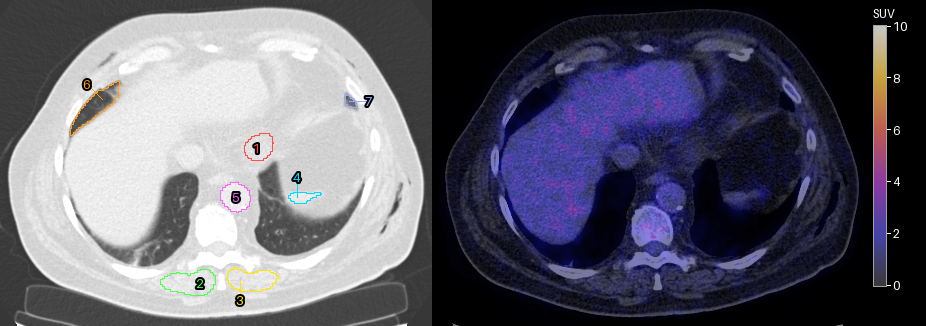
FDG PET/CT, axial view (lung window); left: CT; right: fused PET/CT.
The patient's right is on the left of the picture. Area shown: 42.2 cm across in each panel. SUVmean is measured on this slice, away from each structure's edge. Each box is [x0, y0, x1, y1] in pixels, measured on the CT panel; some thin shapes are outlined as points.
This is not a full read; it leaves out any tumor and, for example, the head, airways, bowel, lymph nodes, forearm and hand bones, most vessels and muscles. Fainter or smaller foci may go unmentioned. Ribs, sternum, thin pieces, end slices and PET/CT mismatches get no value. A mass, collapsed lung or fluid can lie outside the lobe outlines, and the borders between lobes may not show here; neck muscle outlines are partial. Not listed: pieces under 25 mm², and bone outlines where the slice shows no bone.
Lower chest and upper abdomen.
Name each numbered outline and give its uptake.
1: myocardium
2: right deep back muscles, SUVmean 0.7
3: left deep back muscles, SUVmean 0.7
4: spleen
5: aorta, SUVmean 1.7
6: right middle lobe
7: left upper lobe
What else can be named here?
Liver: [65, 61, 266, 241]; SUVmean 2.0
Left lower lobe: [254, 161, 363, 255]; SUVmean 0.3
Right lower lobe: outline 187,172 198,179 198,192 189,210 187,234 183,243 159,263 139,266 117,260 100,248 77,218 76,210 90,231 103,241 116,245 132,244 144,236 153,223 165,179; SUVmean 0.4
Inferior vena cava: [176, 144, 203, 169]; SUVmean 1.3
Vertebrae (parts of two levels): [196, 205, 236, 246] and [188, 252, 255, 271] and [217, 273, 224, 289]; SUVmean 2.0
Right ribs: [67, 101, 79, 126] and [56, 148, 61, 175] and [63, 196, 84, 237] and [114, 265, 161, 278]
Left ribs: [347, 79, 364, 103] and [371, 130, 378, 151] and [361, 178, 372, 207] and outline 324,250 329,251 312,266 306,268 285,268 280,264 301,261